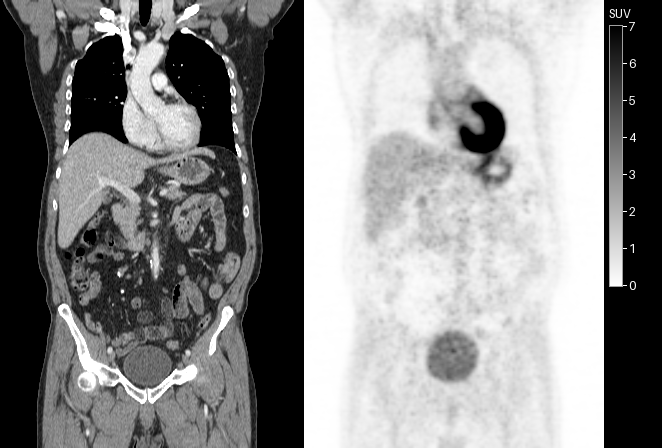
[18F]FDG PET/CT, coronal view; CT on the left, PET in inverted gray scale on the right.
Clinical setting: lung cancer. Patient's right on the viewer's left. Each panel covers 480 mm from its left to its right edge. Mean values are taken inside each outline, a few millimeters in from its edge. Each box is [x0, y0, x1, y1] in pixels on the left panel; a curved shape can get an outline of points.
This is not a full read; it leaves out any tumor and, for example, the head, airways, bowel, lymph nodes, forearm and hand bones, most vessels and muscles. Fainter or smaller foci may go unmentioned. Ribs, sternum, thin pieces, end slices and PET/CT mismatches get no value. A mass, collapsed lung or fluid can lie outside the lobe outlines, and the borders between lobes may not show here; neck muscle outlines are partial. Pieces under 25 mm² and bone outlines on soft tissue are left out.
The plane lies in the middle of the trunk.
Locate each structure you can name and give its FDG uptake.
[{"structure": "bladder", "location": "[123, 347, 171, 383]", "uptake": "SUV up to 5.0 here"}, {"structure": "gallbladder", "location": "[104, 199, 108, 203]"}, {"structure": "liver", "location": "outline 89,133 109,135 115,141 152,159 182,156 200,148 208,150 211,156 185,155 172,162 155,164 145,169 142,174 142,181 135,186 127,186 108,177 98,177 98,185 108,189 104,200 100,202 97,211 81,225 71,243 62,248 57,241 59,180 68,148 77,139", "uptake": "mean SUV 2.0"}, {"structure": "lower lobe of the left lung", "location": "[199, 131, 236, 153]", "uptake": "mean SUV 0.3"}, {"structure": "lower lobe of the right lung", "location": "[70, 109, 126, 143]", "uptake": "mean SUV 0.4"}, {"structure": "middle lobe of the right lung", "location": "[71, 88, 126, 128]", "uptake": "mean SUV 0.5"}, {"structure": "upper lobe of the left lung", "location": "[166, 34, 231, 140]", "uptake": "mean SUV 0.5"}, {"structure": "upper lobe of the right lung", "location": "[72, 36, 126, 91]", "uptake": "mean SUV 0.4"}, {"structure": "pancreas", "location": "[118, 202, 140, 237] and [164, 186, 184, 200]", "uptake": "mean SUV 1.5"}, {"structure": "stomach with its contents", "location": "[160, 156, 209, 185]", "uptake": "mean SUV 3.6"}, {"structure": "left lobe of the thyroid", "location": "[151, 0, 161, 23]", "uptake": "mean SUV 2.0"}, {"structure": "right lobe of the thyroid", "location": "[132, 0, 137, 12]"}, {"structure": "heart muscle", "location": "outline 173,101 189,103 194,107 201,120 199,141 193,147 184,151 163,149 157,141 159,135 157,134 155,120 161,127 165,140 174,146 187,144 193,138 195,124 190,112 184,108 169,108 166,106", "uptake": "above the display maximum of SUV 7"}, {"structure": "right atrium", "location": "[120, 96, 156, 147]", "uptake": "mean SUV 1.9"}, {"structure": "left ventricle", "location": "[155, 107, 194, 145]", "uptake": "above the display maximum of SUV 7"}, {"structure": "right ventricle", "location": "[147, 135, 159, 149]"}, {"structure": "aorta", "location": "[130, 43, 163, 115] and [150, 244, 158, 276]", "uptake": "mean SUV 2.0"}, {"structure": "left external iliac artery", "location": "[185, 349, 189, 355]"}, {"structure": "right external iliac artery", "location": "[107, 347, 111, 353]"}, {"structure": "left external iliac or femoral vein", "location": "[182, 354, 187, 363]"}, {"structure": "right external iliac or femoral vein", "location": "[108, 352, 114, 361]"}, {"structure": "portal or splenic vein", "location": "outline 98,178 108,178 129,187 139,197 139,203 127,200 121,192 112,186 99,185 and [159, 189, 167, 196]", "uptake": "mean SUV 1.6"}, {"structure": "pulmonary artery", "location": "[151, 73, 166, 89]", "uptake": "mean SUV 1.7"}, {"structure": "right gluteus medius", "location": "[53, 332, 60, 355]"}, {"structure": "left gluteus minimus", "location": "[227, 321, 229, 325]"}, {"structure": "right gluteus minimus", "location": "[61, 319, 72, 357]", "uptake": "mean SUV 1.2"}, {"structure": "left iliopsoas muscle", "location": "[190, 315, 220, 374] and [201, 381, 220, 402]", "uptake": "mean SUV 0.9"}, {"structure": "right iliopsoas muscle", "location": "[77, 322, 105, 363] and [71, 394, 90, 410]", "uptake": "mean SUV 0.9"}, {"structure": "left acetabulum and pubis", "location": "outline 192,364 196,372 190,380 171,383 161,395 154,399 154,402 149,402 147,396 148,388 153,388 163,381 173,372 173,369 184,369", "uptake": "mean SUV 1.1"}, {"structure": "left iliac bone", "location": "outline 225,306 231,307 231,316 222,329 217,332 214,350 212,353 209,353 210,341 220,325 221,313", "uptake": "mean SUV 0.8"}, {"structure": "right iliac bone, acetabulum and pubis", "location": "outline 61,304 67,304 69,307 71,318 76,329 79,330 83,337 89,357 95,362 112,369 116,367 133,386 144,390 145,400 142,404 127,393 122,383 115,383 114,385 99,383 98,377 82,366 77,353 77,343 70,331 70,326 58,310", "uptake": "mean SUV 0.9"}, {"structure": "left clavicle", "location": "[180, 4, 198, 20]", "uptake": "mean SUV 1.0"}, {"structure": "right clavicle", "location": "[100, 7, 114, 20]", "uptake": "mean SUV 1.3"}, {"structure": "right femur", "location": "[77, 371, 96, 391]", "uptake": "mean SUV 0.8"}, {"structure": "right ribs", "location": "[102, 30, 114, 36] and [85, 41, 91, 50] and [71, 60, 76, 68] and [66, 77, 71, 85] and [66, 90, 70, 98] and [65, 105, 70, 113] and [65, 122, 69, 130] and [63, 141, 67, 153] and [56, 169, 59, 177] and [52, 201, 56, 209]"}, {"structure": "left ribs", "location": "[181, 28, 193, 35] and [205, 41, 212, 48] and [221, 56, 227, 61] and [227, 69, 233, 78] and [230, 86, 234, 96] and [230, 105, 236, 113] and [232, 124, 237, 132] and [235, 144, 240, 156] and [242, 174, 245, 183] and [243, 206, 248, 216]"}]
On PET there is increased uptake at [133, 339, 137, 350], [141, 367, 148, 378] and [153, 367, 159, 372], in or next to the bladder (highest among them: SUV up to 4.4 here).